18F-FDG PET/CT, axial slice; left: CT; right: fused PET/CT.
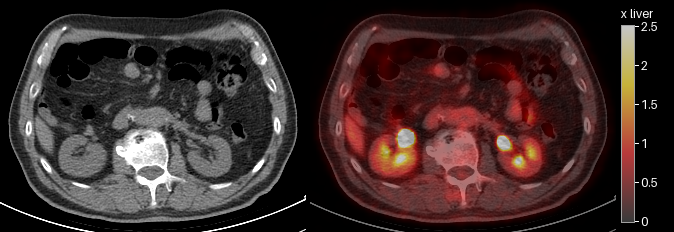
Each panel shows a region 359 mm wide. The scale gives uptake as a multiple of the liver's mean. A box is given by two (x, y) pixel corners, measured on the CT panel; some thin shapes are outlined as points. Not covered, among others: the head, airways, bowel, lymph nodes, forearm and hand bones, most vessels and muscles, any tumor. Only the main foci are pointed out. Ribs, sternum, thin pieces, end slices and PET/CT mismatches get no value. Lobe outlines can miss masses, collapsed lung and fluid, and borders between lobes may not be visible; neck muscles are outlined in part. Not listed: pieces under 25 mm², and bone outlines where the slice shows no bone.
Abdomen.
| Structure | Location | Uptake |
|---|---|---|
| left kidney | (187, 135)-(231, 176) | mean uptake 1.1 times the liver's |
| right kidney | (59, 135)-(106, 176) | mean uptake 1.3 times the liver's |
| liver | (35, 118)-(53, 151) | here 0.9 times the whole liver's mean |
| aorta | (140, 108)-(165, 126) | mean uptake 0.7 times the liver's |
| inferior vena cava | (113, 108)-(131, 128) | mean uptake 0.7 times the liver's |
| left deep back muscles | (158, 182)-(218, 208) | mean uptake 0.3 times the liver's |
| right deep back muscles | (75, 186)-(148, 210) | mean uptake 0.4 times the liver's |
| left psoas | (172, 144)-(183, 170) | - |
| right psoas | (113, 156)-(127, 174) | - |
| vertebra | outline (152, 135) (167, 151) (166, 171) (179, 179) (170, 183) (169, 190) (163, 182) (158, 183) (154, 188) (154, 204) (150, 188) (140, 183) (137, 177) (152, 181) (160, 177) (164, 169) (156, 164) (136, 169) (127, 159) (132, 144) (138, 145) | mean uptake 0.6 times the liver's |
| right ribs | (30, 84)-(36, 97) and (26, 122)-(30, 135) and (41, 159)-(50, 172) and (73, 183)-(88, 187) | - |
| left ribs | (268, 80)-(276, 91) and (274, 118)-(279, 132) and (253, 160)-(263, 172) and (210, 183)-(230, 189) | - |
On PET there is increased uptake at (187, 136)-(200, 149) and (205, 157)-(211, 164), in or next to the left kidney (highest among them: peak over 2.5 x liver, where the scale ends). Increased uptake in or close to the right kidney lies at (86, 154)-(95, 163) and (87, 129)-(104, 147); brightest of these: peak over 2.5 x liver, where the scale ends.